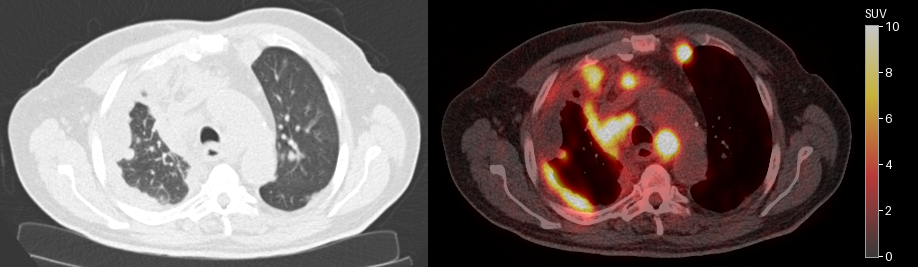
18F-FDG PET/CT, transverse slice (lung window); left: CT; right: fused PET/CT.
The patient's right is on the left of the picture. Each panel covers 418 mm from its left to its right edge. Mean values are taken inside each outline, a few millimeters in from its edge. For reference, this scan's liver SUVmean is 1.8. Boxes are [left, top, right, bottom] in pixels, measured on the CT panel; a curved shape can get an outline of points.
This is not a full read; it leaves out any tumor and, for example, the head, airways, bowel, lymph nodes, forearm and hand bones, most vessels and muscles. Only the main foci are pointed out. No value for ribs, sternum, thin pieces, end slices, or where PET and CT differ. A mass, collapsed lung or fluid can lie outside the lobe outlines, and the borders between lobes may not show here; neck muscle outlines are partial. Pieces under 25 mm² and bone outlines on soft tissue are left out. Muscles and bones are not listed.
The slice passes through the chest.
Lower lobe of the left lung [260, 181, 317, 211]: mean SUV 0.6, well below the liver. Upper lobe of the left lung [252, 47, 339, 191]: mean SUV 0.6, well below the liver. The aorta is at [210, 90, 276, 183], mean SUV 1.6, similar to the liver.
There is a focus of increased uptake in the chest, near the midline, next to the aorta and the spine (peak above the display maximum of SUV 10), at [212, 127, 248, 169]. A focus of increased uptake lies in the chest, left of the midline, next to the upper lobe of the left lung, at [240, 39, 261, 66]; peak above the display maximum of SUV 10. There is a focus of increased uptake in the chest, right of the midline (peak above the display maximum of SUV 10), at [184, 66, 216, 102]. Increased uptake in the chest, right of the midline covers [142, 60, 205, 196] (peak above the display maximum of SUV 10). Increased uptake in the chest, right of the midline, next to a right rib covers [107, 148, 165, 216] (peak above the display maximum of SUV 10). A focus of increased uptake lies in the chest, right of the midline, next to a right rib, at [112, 82, 128, 104]; SUV up to 3.7 here.